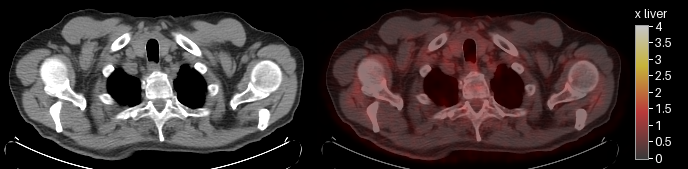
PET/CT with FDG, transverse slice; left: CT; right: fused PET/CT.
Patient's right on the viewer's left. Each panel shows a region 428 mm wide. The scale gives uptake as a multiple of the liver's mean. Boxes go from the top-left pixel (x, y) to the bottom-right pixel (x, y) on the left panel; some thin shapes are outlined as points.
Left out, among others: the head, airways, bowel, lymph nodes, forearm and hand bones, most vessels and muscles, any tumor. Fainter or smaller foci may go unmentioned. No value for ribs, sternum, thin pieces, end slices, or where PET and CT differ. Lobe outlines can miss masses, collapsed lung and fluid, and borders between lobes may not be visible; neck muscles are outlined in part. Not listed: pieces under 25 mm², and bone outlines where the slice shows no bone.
Level of the thoracic inlet.
Upper lobe of the left lung (174, 65) to (206, 107): about 0.4 x liver. Upper lobe of the right lung, (108, 70) to (139, 105), about 0.4 x liver. Left lobe of the thyroid: (153, 32) to (169, 56). Right lobe of the thyroid: (133, 33) to (152, 56). The left paraspinal muscles are at (164, 118) to (187, 137), about 0.5 x liver. Right paraspinal muscles (132, 117) to (156, 136): about 0.4 x liver. Left clavicle at (176, 34) to (200, 55). The right clavicle is at (112, 33) to (129, 49). The left humerus is at (250, 61) to (281, 95), about 0.3 x liver. Right humerus (41, 59) to (68, 86): about 0.4 x liver. Left scapula, (231, 82) to (265, 108) and (258, 109) to (269, 129), about 0.4 x liver. Right scapula outline (68, 81) (70, 88) (83, 97) (85, 104) (81, 109) (70, 101) (64, 101) (59, 110) (61, 130) (57, 131) (50, 112) (57, 98) (49, 94) (45, 86) (58, 87): about 0.5 x liver. The vertebrae (parts of three levels) are at (150, 72) to (165, 77) and (146, 77) to (172, 98) and outline (168, 101) (184, 118) (168, 117) (160, 128) (163, 138) (160, 140) (158, 127) (150, 116) (144, 115) (137, 119) (133, 116) (149, 102) (160, 114), about 0.7 x liver. The right ribs are at (103, 65) to (113, 76) and (142, 81) to (144, 87) and (100, 94) to (111, 103) and (117, 103) to (144, 118). Left ribs: (195, 63) to (206, 73) and (208, 85) to (217, 95) and outline (174, 97) (183, 106) (193, 110) (205, 109) (207, 113) (200, 116) (190, 115) (188, 112) (185, 112) (183, 108) (176, 105).